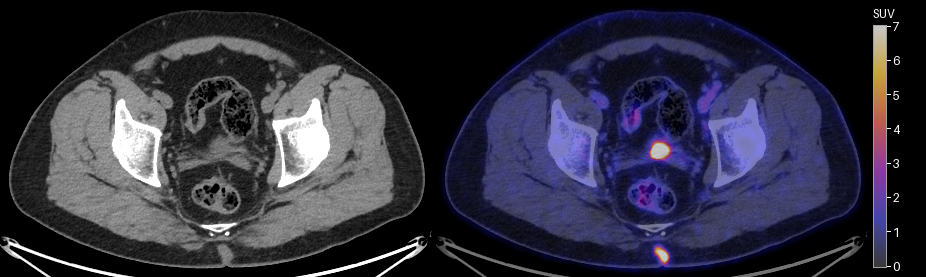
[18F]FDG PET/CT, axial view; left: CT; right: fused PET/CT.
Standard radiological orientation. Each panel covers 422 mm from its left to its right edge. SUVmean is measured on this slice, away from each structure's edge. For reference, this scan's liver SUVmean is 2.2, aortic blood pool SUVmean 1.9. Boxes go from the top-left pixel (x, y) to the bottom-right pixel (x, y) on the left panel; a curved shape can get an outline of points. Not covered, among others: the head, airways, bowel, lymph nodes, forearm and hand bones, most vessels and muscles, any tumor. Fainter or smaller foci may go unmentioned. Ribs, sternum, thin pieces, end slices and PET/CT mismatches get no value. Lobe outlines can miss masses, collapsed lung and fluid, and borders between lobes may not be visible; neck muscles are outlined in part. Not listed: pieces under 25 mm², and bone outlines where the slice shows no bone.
The slice passes through the pelvis.
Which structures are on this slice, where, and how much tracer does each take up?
On this slice:
Bladder: (211, 140) to (230, 155)
Left external iliac artery: (271, 90) to (279, 99)
Right external iliac artery: (152, 90) to (161, 98)
Left external iliac vein: (261, 96) to (274, 112)
Right external iliac vein: (160, 94) to (172, 109)
Left gluteus maximus: outline (384, 157) (390, 167) (391, 180) (389, 194) (383, 201) (276, 244) (252, 244) (243, 238) (243, 233) (268, 213) (338, 185); mean SUV 0.6
Right gluteus maximus: outline (56, 158) (72, 171) (133, 197) (182, 223) (193, 233) (194, 243) (182, 247) (125, 235) (66, 208) (53, 197) (49, 186) (50, 169); mean SUV 0.7
Left gluteus medius: (341, 88) to (383, 174); mean SUV 0.7
Right gluteus medius: (53, 95) to (92, 173); mean SUV 0.7
Left gluteus minimus: (322, 93) to (350, 172); mean SUV 0.7
Right gluteus minimus: (87, 95) to (123, 173); mean SUV 0.8
Left iliopsoas muscle: (274, 74) to (322, 115); mean SUV 0.7
Right iliopsoas muscle: (117, 81) to (162, 125); mean SUV 0.6
Left iliac bone and acetabulum: (272, 99) to (329, 186); mean SUV 1.2
Right iliac bone and acetabulum: (113, 100) to (160, 186); mean SUV 1.3
Coccyx or lowest sacrum: (203, 224) to (234, 233)
There is increased uptake outside the named organs at (219, 248) to (232, 262) (peak above the display maximum of SUV 7).